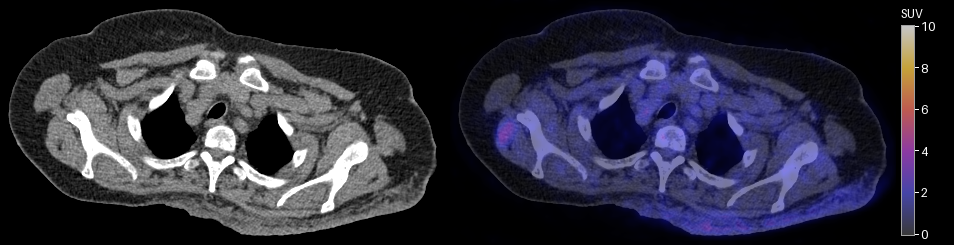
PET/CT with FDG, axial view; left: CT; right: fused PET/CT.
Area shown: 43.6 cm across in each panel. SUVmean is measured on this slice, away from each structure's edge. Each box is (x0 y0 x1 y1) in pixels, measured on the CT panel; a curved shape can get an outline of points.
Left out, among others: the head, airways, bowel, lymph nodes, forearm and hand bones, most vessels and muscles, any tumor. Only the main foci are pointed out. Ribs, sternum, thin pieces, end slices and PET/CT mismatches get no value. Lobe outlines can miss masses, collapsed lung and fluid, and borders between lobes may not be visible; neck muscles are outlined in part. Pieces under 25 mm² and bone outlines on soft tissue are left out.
The slice passes through the thoracic inlet.
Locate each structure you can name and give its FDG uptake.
| Structure | Location | Uptake |
|---|---|---|
| left upper lobe | (247 118 292 174) | SUVmean 0.7 |
| right upper lobe | (142 96 195 157) | SUVmean 0.7 |
| left thyroid lobe | (228 86 248 102) | - |
| right thyroid lobe | (221 86 227 93) | - |
| left deep back muscles | (218 172 246 195) | SUVmean 1.0 |
| right deep back muscles | (181 165 208 188) | SUVmean 0.9 |
| left clavicle | (240 66 269 91) | SUVmean 1.5 |
| right clavicle | (189 58 215 79) | SUVmean 1.6 |
| left scapula | outline 354,141 366,145 366,156 349,168 345,183 333,197 332,207 322,211 331,186 327,181 310,183 324,175 and (279 189 296 204) | SUVmean 1.5 |
| right scapula | outline 74,108 87,116 97,139 116,157 98,153 91,162 91,177 82,173 86,154 80,131 67,119 | SUVmean 1.4 |
| sternum | (239 56 252 64) | - |
| vertebrae (parts of two levels) | (206 125 235 149) and (202 152 209 157) and outline 201,155 211,158 215,162 234,159 218,173 212,191 210,191 209,167 and (224 156 232 160) and (184 159 197 168) and (235 167 245 178) | SUVmean 1.8 |
| right ribs | (149 87 172 109) and (129 118 141 140) and (145 151 197 168) | - |
| left ribs | (278 115 291 135) and (292 150 305 166) and outline 238,160 261,175 283,181 283,183 274,186 262,185 247,176 | - |